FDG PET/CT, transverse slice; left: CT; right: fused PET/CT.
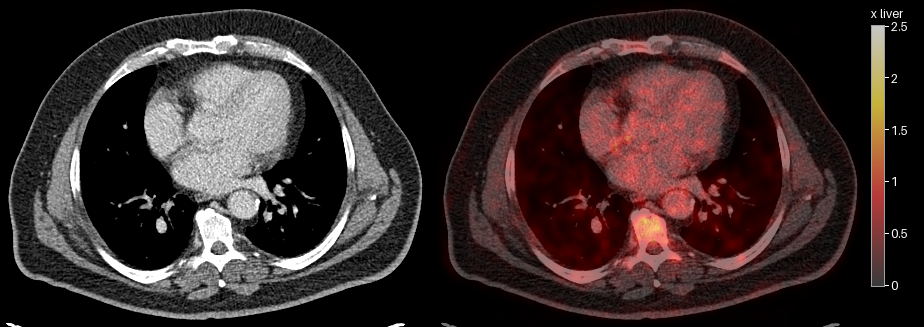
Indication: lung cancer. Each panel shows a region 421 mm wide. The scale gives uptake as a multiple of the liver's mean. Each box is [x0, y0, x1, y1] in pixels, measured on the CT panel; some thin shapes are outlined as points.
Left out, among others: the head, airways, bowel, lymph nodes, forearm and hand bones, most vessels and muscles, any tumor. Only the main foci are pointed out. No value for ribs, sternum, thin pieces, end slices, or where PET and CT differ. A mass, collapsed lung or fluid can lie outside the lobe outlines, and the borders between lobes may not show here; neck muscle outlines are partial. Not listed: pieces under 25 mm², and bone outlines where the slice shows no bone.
The slice passes through the chest.
The left lower lobe is at [245, 171, 344, 256], mean uptake 0.3 times the liver's. Right lower lobe, [82, 171, 197, 270], mean uptake 0.3 times the liver's. Right middle lobe [81, 66, 164, 188]: mean uptake 0.2 times the liver's. The left upper lobe is at [271, 79, 346, 175], mean uptake 0.1 times the liver's. The myocardium is at outline 258,71 280,74 292,96 286,144 275,158 260,164 250,159 270,144 278,130 282,110 279,86 272,79 259,79 246,89 229,118 213,115 214,109 239,80, mean uptake 0.4 times the liver's. Left atrium, [174, 142, 249, 191], mean uptake 0.6 times the liver's. Right atrium [142, 97, 184, 159]: mean uptake 0.5 times the liver's. The left ventricle is at [210, 80, 281, 158], mean uptake 0.6 times the liver's. Right ventricle, [170, 62, 253, 111], mean uptake 0.4 times the liver's. Aorta, [228, 191, 258, 219] and [187, 117, 207, 138], mean uptake 0.7 times the liver's. Left deep back muscles, [225, 262, 264, 284], mean uptake 0.2 times the liver's. Right deep back muscles, [176, 265, 215, 288], mean uptake 0.2 times the liver's. Sternum at [188, 41, 219, 53]. Vertebrae (parts of two levels) [187, 211, 247, 270] and [219, 280, 224, 285]: mean uptake 1.1 times the liver's. Right ribs: [105, 65, 130, 90] and [71, 149, 80, 198] and [195, 239, 200, 247] and outline 102,251 125,268 150,273 169,266 174,271 155,281 138,281 117,270 102,255 and [178, 259, 184, 265]. Left ribs: [284, 52, 310, 71] and [342, 128, 354, 170] and outline 344,217 337,238 314,261 298,268 271,264 276,259 297,259 314,251.